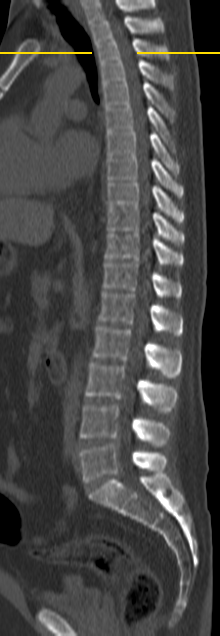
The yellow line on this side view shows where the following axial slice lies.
The slice is at T3.
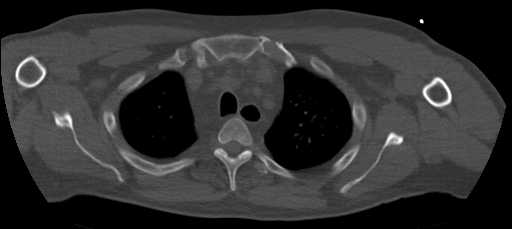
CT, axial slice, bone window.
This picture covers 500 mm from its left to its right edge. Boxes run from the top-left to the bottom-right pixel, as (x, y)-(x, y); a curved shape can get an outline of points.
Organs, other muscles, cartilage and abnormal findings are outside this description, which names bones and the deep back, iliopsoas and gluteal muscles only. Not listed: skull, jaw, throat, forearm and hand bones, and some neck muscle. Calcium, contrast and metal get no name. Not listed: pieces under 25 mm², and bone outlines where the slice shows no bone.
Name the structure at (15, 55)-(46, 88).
Right humerus.
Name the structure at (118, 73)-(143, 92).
Right 2nd rib.
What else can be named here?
Left humerus: (422, 76)-(451, 107)
Right 1st rib: (158, 50)-(183, 69)
Right 4th rib: outline (121, 150) (157, 166) (194, 159) (179, 169) (157, 175) (132, 165) (121, 154)
Sternum: (200, 35)-(264, 60)
Left 3rd rib: (352, 104)-(365, 129)
Part of T4: (257, 164)-(267, 172) and (241, 150)-(250, 154)
Right 3rd rib: (104, 112)-(114, 135)
Left scapula: outline (391, 131) (402, 136) (401, 143) (387, 147) (375, 165) (359, 181) (346, 191) (341, 191) (346, 183) (361, 176) (370, 168)
Right deep back muscles: (191, 159)-(225, 191)
Right clavicle: (195, 51)-(206, 66)
Right scapula: outline (63, 110) (69, 113) (80, 144) (99, 160) (113, 166) (122, 180) (119, 180) (111, 168) (86, 154) (77, 145) (69, 129) (60, 128) (56, 124) (53, 112)
Left deep back muscles: (238, 166)-(270, 194)
Left 4th rib: outline (254, 147) (287, 170) (293, 177) (269, 170) (254, 150) and (332, 147)-(357, 174)
Left 2nd rib: (311, 56)-(333, 77)
T3 vertebra: (218, 118)-(251, 145) and outline (217, 149) (227, 153) (231, 158) (251, 153) (250, 158) (241, 163) (234, 172) (234, 189) (231, 189) (228, 169) (214, 154)